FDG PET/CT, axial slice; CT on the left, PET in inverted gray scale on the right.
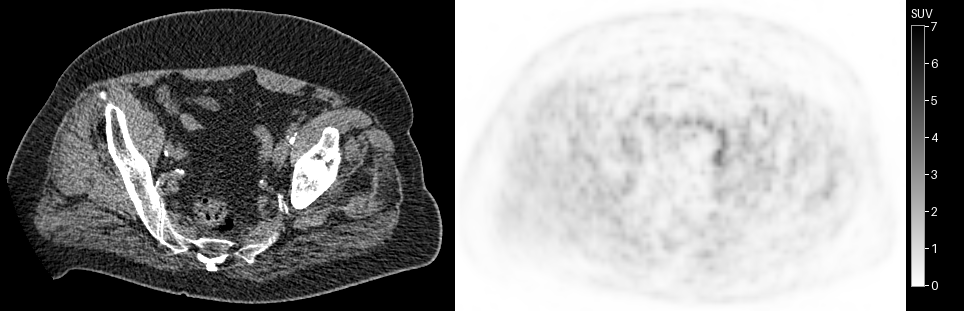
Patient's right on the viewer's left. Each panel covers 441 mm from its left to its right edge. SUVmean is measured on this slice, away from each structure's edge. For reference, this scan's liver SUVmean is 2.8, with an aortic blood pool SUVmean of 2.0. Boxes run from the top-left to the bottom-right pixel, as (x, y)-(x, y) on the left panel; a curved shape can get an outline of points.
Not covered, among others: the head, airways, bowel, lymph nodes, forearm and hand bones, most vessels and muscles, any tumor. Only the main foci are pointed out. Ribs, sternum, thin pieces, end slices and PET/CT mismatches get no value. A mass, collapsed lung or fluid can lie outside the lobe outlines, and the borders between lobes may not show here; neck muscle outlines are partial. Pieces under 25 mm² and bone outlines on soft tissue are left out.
Pelvis.
Outlined structures:
- Left external iliac artery: (286, 122)-(299, 142)
- Right external iliac artery: (164, 140)-(173, 155)
- Left external iliac vein: (274, 137)-(290, 165)
- Right external iliac vein: (172, 146)-(183, 159)
- Left gluteus maximus: (258, 216)-(393, 276); mean SUV 0.5
- Right gluteus maximus: (37, 194)-(166, 265); mean SUV 0.8
- Left gluteus medius: (340, 140)-(391, 218) and (304, 209)-(328, 224); mean SUV 1.0
- Right gluteus medius: (52, 108)-(128, 207); mean SUV 1.1
- Left gluteus minimus: (326, 137)-(364, 201); mean SUV 0.9
- Right gluteus minimus: outline (91, 100) (96, 100) (102, 108) (103, 135) (119, 179) (109, 173) (98, 156) (87, 110) (87, 103); mean SUV 0.9
- Left iliopsoas muscle: (294, 109)-(359, 155); mean SUV 0.9
- Right iliopsoas muscle: (107, 86)-(162, 158); mean SUV 0.9
- Left pelvic bone: (291, 128)-(339, 208); mean SUV 1.0
- Right iliac bone: (106, 103)-(160, 233); mean SUV 1.3
- Sacrum: (189, 239)-(231, 270) and (158, 203)-(187, 253) and outline (269, 239) (271, 242) (254, 256) (253, 262) (246, 261) (242, 256) (234, 253) (248, 245) (267, 243); mean SUV 0.9